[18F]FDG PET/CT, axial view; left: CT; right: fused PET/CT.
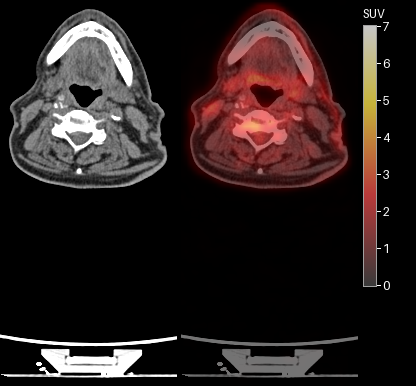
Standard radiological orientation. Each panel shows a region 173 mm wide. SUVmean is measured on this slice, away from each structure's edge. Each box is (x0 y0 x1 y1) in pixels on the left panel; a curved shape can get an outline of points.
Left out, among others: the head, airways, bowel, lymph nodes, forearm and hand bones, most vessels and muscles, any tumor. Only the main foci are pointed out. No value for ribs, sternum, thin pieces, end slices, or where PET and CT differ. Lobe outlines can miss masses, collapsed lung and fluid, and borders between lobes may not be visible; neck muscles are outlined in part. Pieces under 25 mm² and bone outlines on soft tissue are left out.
Level of the middle cervical spine.
Cervical vertebrae (parts of two levels): (69 111 90 119) and outline 54,114 61,117 68,114 68,120 80,126 87,126 91,117 97,121 94,128 97,131 104,129 105,137 100,143 89,142 75,150 65,137 52,134 55,124 63,122.